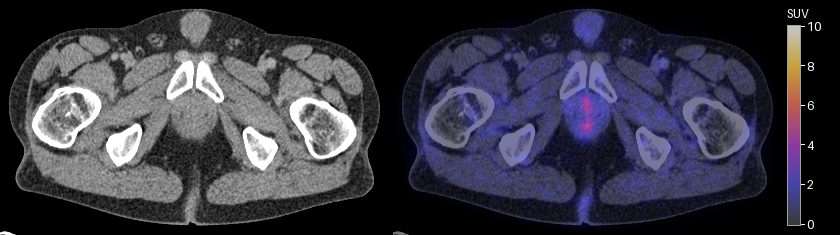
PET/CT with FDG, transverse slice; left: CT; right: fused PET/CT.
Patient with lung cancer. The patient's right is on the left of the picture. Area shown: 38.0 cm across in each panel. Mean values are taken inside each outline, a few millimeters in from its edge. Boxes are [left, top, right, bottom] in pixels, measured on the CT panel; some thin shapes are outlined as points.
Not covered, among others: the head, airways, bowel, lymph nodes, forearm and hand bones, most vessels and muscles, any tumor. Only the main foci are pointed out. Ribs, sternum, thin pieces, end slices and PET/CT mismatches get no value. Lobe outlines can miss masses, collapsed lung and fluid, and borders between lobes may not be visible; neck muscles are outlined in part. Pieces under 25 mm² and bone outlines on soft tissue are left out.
Pelvic level.
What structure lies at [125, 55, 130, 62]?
Right femoral vein.
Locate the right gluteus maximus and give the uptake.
At [34, 149, 178, 200]; SUVmean 0.8.
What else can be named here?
Left iliopsoas: [281, 69, 311, 93]; SUVmean 1.0
Right pubic bone: [167, 61, 192, 99]; SUVmean 1.2
Left femoral artery: [268, 58, 275, 66]
Right ischium: [107, 124, 141, 165]; SUVmean 1.0
Right femur: [32, 86, 101, 147]; SUVmean 0.6
Left femur: [289, 97, 355, 158]; SUVmean 0.5
Right iliopsoas: [78, 61, 112, 86]; SUVmean 0.9
Left pubic bone: [196, 60, 223, 103]; SUVmean 1.4
Left gluteus maximus: [211, 161, 347, 203]; SUVmean 0.8
Left ischium: [242, 127, 277, 169]; SUVmean 1.0
There is increased uptake outside the named organs at [190, 100, 195, 110] and [191, 122, 197, 129] (highest among them: peak SUV 4.7 in this picture).